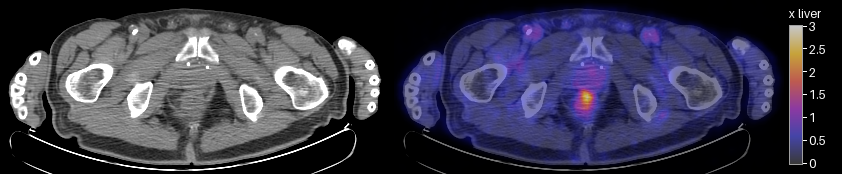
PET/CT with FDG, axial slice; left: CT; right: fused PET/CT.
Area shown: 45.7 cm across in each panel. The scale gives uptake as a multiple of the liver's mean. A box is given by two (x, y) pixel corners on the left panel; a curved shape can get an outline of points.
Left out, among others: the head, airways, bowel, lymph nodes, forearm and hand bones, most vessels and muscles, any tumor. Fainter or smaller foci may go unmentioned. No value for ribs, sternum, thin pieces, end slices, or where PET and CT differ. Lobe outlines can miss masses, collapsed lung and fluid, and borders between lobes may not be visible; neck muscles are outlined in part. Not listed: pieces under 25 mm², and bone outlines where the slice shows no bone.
Pelvis.
| Structure | Location | Uptake |
|---|---|---|
| left femoral artery | (258, 32)-(262, 38) | - |
| right femoral artery | (129, 26)-(136, 33) | - |
| left femoral vein | (247, 30)-(255, 39) | - |
| right femoral vein | (139, 27)-(147, 36) | - |
| left gluteus maximus | (203, 111)-(300, 150) | mean uptake 0.3 times the liver's |
| right gluteus maximus | (71, 105)-(175, 148) | mean uptake 0.3 times the liver's |
| left iliopsoas | (269, 40)-(293, 60) | mean uptake 0.3 times the liver's |
| right iliopsoas | (96, 36)-(125, 58) | mean uptake 0.4 times the liver's |
| left ischium | (239, 84)-(261, 121) | mean uptake 0.3 times the liver's |
| left pubic body | (198, 37)-(218, 63) | mean uptake 0.4 times the liver's |
| right ischium | (127, 82)-(151, 117) | mean uptake 0.4 times the liver's |
| right pubic body | (176, 37)-(196, 60) | mean uptake 0.5 times the liver's |
| left femur | (275, 65)-(327, 109) | mean uptake 0.2 times the liver's |
| right femur | (65, 63)-(113, 102) | mean uptake 0.3 times the liver's |
There is increased uptake at (189, 92)-(197, 103) (peak uptake 2.8 times the liver's mean).